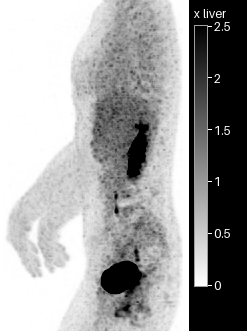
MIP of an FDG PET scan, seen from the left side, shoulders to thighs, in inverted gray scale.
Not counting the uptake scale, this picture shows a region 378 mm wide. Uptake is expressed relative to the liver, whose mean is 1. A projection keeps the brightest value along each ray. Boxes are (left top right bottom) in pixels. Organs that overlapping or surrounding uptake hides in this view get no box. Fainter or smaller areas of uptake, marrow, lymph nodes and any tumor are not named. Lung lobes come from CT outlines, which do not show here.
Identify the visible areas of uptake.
Organs that stand out:
Liver: (85 89 155 184); projected value about 1.4 x the liver's mean
Urinary bladder: (99 260 143 295); peak above 2.5 times the liver's mean, the top of the scale
Kidney region: (117 115 154 194); peak above 2.5 times the liver's mean, the top of the scale
Further areas of uptake project over the abdomen or pelvis at (113 301 130 317), (133 248 139 262) and (130 271 137 279); brightest of these: peak above 2.5 times the liver's mean, the top of the scale.